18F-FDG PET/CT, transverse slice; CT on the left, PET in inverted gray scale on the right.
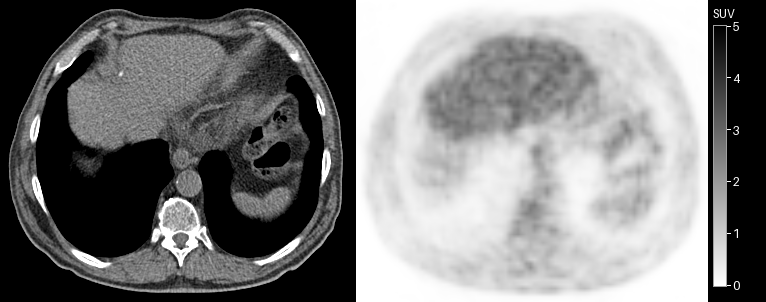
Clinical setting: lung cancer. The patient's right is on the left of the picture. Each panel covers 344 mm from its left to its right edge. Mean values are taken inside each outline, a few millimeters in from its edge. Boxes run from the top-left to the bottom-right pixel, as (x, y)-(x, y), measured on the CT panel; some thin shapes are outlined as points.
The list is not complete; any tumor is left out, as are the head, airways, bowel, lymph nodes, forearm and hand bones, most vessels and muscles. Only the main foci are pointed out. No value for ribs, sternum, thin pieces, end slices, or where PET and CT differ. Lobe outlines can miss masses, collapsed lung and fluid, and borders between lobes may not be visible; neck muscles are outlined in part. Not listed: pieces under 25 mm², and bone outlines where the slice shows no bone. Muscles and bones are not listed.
Level of the lung bases and upper abdomen.
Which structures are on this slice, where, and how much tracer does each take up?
Liver (66, 36)-(230, 152) and (80, 159)-(99, 170): SUVmean 2.4. Left lower lobe, outline (292, 76) (304, 80) (321, 122) (321, 173) (315, 209) (302, 229) (282, 246) (261, 255) (229, 252) (217, 243) (209, 227) (200, 162) (209, 151) (221, 154) (228, 171) (228, 203) (242, 221) (257, 227) (270, 227) (284, 219) (299, 203) (312, 147) (311, 133) (303, 123) (302, 99) (288, 83), SUVmean 0.4, well below the liver. Right lower lobe (37, 87)-(171, 255): SUVmean 0.4, well below the liver. Right middle lobe: outline (85, 53) (90, 56) (81, 72) (48, 98) (63, 73). Spleen (232, 187)-(291, 218): SUVmean 1.4, below the liver. Aorta (175, 170)-(202, 195): SUVmean 1.5, below the liver. The inferior vena cava is at (129, 116)-(164, 141), SUVmean 1.9, below the liver.